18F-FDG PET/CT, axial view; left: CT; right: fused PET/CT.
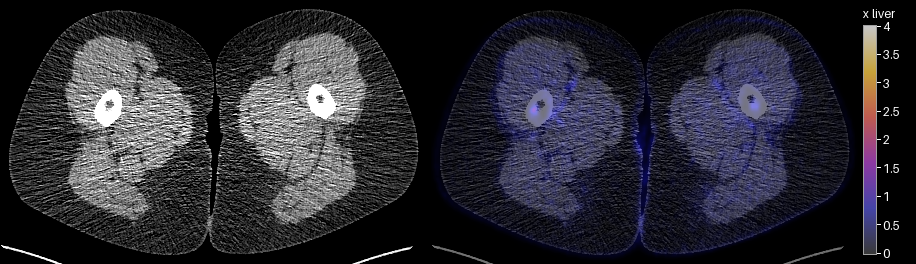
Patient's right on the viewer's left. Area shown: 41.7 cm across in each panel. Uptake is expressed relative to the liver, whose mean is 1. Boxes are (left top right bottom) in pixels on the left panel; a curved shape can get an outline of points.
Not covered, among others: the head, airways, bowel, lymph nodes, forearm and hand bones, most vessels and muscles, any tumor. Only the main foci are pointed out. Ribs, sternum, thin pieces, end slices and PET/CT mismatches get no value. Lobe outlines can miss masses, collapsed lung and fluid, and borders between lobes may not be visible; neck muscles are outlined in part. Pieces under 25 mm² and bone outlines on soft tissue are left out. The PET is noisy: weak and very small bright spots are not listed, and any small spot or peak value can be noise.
Upper thighs.
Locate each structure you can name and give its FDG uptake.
[{"structure": "left gluteus maximus", "location": "(276 139 349 221)", "uptake": "mean uptake 0.3 times the liver's"}, {"structure": "right gluteus maximus", "location": "(76 144 144 215)", "uptake": "mean uptake 0.2 times the liver's"}, {"structure": "left femur", "location": "(307 83 335 118)", "uptake": "mean uptake 0.3 times the liver's"}, {"structure": "right femur", "location": "(94 89 121 126)", "uptake": "mean uptake 0.4 times the liver's"}]